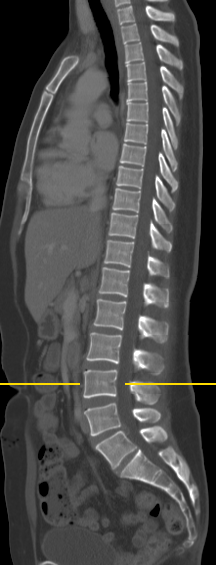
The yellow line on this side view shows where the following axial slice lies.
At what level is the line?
Level: L4.
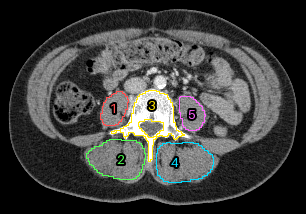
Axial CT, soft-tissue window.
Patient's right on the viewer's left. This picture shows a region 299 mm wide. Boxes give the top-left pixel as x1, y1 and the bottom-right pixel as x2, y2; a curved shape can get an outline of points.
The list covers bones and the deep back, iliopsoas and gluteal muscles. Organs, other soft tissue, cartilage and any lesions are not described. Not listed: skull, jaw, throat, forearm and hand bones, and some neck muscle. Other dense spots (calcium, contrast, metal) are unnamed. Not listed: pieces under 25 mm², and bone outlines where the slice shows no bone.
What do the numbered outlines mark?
1: right psoas
2: right deep back muscles
3: L4 vertebra
4: left deep back muscles
5: left psoas